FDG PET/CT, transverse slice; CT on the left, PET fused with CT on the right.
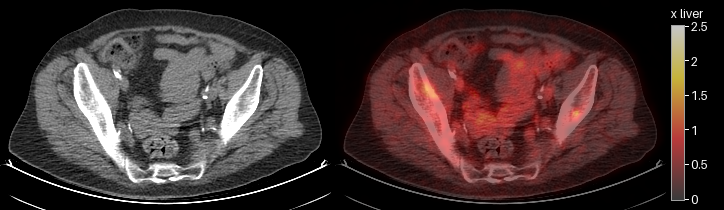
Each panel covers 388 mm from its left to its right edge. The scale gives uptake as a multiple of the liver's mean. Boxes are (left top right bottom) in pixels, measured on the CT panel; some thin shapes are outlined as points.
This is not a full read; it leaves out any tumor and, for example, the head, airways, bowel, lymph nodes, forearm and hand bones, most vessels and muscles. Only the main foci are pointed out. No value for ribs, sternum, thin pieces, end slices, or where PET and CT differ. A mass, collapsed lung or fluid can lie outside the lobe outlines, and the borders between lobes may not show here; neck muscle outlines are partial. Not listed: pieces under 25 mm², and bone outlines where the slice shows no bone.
Pelvis.
| Structure | Location | Uptake |
|---|---|---|
| left iliac artery | (201 87 209 95) and (207 77 215 85) | - |
| right iliac artery | (113 66 120 77) | - |
| left iliac vein | (208 87 216 99) | - |
| right iliac vein | (120 77 128 91) | - |
| left gluteus maximus | outline 266,140 277,142 275,149 266,156 216,179 205,178 210,169 236,151 | mean uptake 0.3 times the liver's |
| right gluteus maximus | outline 50,136 61,138 90,152 124,174 130,183 120,184 66,159 53,149 | mean uptake 0.3 times the liver's |
| left gluteus medius | (239 67 298 142) | mean uptake 0.3 times the liver's |
| right gluteus medius | outline 51,64 56,68 53,87 58,102 96,140 96,147 52,134 41,125 38,117 37,87 41,73 | mean uptake 0.4 times the liver's |
| left gluteus minimus | outline 269,67 276,69 275,98 263,114 247,124 246,121 264,96 265,73 | mean uptake 0.3 times the liver's |
| right gluteus minimus | outline 62,61 69,68 71,94 87,120 87,126 72,115 58,91 59,67 | mean uptake 0.4 times the liver's |
| left iliopsoas | outline 254,55 259,56 260,60 233,94 222,99 215,90 216,82 238,69 | mean uptake 0.3 times the liver's |
| right iliopsoas | outline 79,52 87,55 115,79 117,93 111,104 104,99 86,66 77,59 76,54 | mean uptake 0.5 times the liver's |
| left ilium | (220 65 262 143) | mean uptake 0.6 times the liver's |
| right ilium | (74 63 120 160) | mean uptake 0.8 times the liver's |
| sacrum | (125 160 204 182) | mean uptake 0.4 times the liver's |